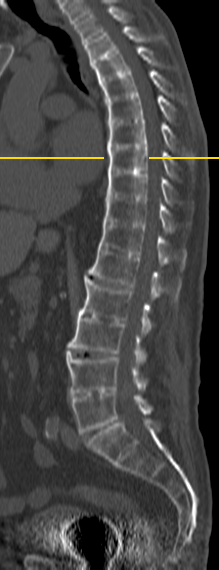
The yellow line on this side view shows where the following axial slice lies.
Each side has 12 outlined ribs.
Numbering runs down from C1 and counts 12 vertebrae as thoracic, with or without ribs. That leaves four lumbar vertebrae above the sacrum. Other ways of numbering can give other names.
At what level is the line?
Level: T8.
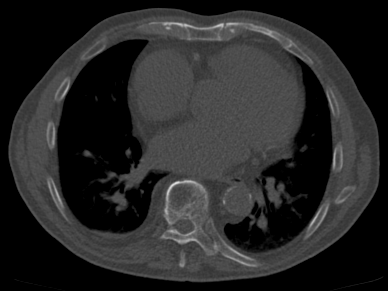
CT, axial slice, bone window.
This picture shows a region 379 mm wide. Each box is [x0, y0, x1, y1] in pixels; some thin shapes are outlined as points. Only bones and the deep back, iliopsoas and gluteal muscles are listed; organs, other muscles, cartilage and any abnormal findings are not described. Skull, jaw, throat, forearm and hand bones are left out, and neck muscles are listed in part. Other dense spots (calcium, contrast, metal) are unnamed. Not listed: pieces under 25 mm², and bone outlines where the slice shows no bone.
Part of T7: [178, 249, 185, 265]. T8 vertebra at [160, 178, 215, 255] and [206, 213, 210, 223]. The left 4th rib is at [289, 43, 313, 62]. The left 5th rib is at [326, 89, 339, 116]. The left 6th rib is at [332, 145, 342, 171]. The left 7th rib is at [304, 202, 328, 239]. The left 8th rib is at outline 215,242 230,246 243,256 250,257 257,264 247,265 224,256 220,250 217,251 215,248. Right 5th rib: [81, 42, 105, 59]. The right 6th rib is at [55, 79, 68, 101]. Right 7th rib at [47, 122, 54, 150]. Right 8th rib: [47, 177, 69, 222]. Sternum at [184, 23, 225, 40]. Left scapula at [335, 186, 353, 203]. Left deep back muscles at [187, 246, 230, 270]. The right deep back muscles are at [131, 243, 176, 265].